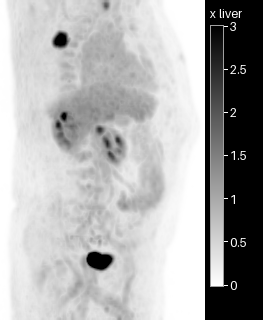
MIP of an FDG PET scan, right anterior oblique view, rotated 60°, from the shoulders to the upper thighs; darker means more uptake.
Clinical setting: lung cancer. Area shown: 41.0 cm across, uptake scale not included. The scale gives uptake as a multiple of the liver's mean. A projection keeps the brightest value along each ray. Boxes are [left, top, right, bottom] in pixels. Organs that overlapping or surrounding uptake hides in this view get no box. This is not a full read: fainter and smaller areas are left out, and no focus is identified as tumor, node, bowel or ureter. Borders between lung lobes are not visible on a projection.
From top to bottom:
Heart: [87, 54, 160, 98]; up to 1.1 x liver
Liver: [47, 77, 159, 155]; around 1.1 on the scale as projected
Right kidney: [48, 107, 84, 153]; peak above the display maximum of 3 x liver
Left kidney: [89, 119, 128, 168]; up to 2.6 x liver
Bladder: [82, 249, 115, 273]; peak above the display maximum of 3 x liver
Focal uptake in the right lung field, in or next to the lower lobe of the right lung, at [52, 32, 69, 48]: peak above the display maximum of 3 x liver. A focus of increased uptake lies in the lower neck, right of the midline, at [101, 2, 109, 10]; up to 2.0 x liver.